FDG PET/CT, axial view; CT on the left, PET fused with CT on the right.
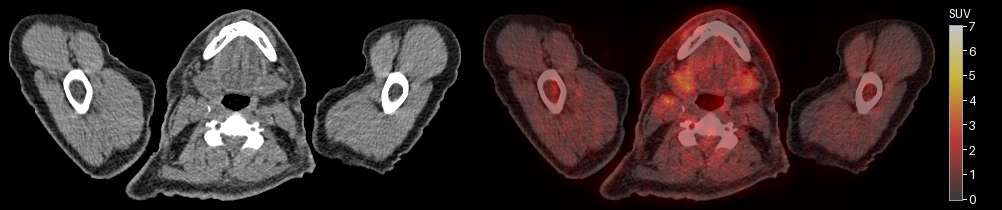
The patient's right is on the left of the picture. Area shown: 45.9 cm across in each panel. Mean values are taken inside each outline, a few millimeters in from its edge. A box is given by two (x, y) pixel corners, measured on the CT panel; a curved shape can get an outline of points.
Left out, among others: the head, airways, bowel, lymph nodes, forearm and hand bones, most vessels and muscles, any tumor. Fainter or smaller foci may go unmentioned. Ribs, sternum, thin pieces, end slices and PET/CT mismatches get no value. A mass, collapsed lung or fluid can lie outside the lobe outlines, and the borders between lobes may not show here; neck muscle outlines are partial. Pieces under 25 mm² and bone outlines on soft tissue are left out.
Level of the middle cervical spine.
Left humerus, (382, 71)-(408, 113), mean SUV 1.2. The right humerus is at (64, 69)-(91, 112), mean SUV 1.5. Cervical vertebrae (parts of two levels), (219, 116)-(262, 148) and (207, 121)-(216, 128) and (205, 132)-(219, 145) and (210, 132)-(219, 138), mean SUV 1.4.
There is a focus of increased uptake at the level of the middle of the neck, right of the midline, in front of the spine (SUV up to 3.6 here), at (189, 96)-(199, 105). Focal uptake at the level of the middle of the neck, right of the midline, in front of the spine, at (200, 67)-(219, 93): SUV up to 3.4 here. Focal uptake at the level of the middle of the neck, left of the midline, in front of the spine, at (268, 73)-(279, 91): SUV up to 3.2 here.